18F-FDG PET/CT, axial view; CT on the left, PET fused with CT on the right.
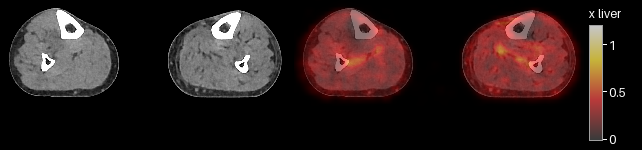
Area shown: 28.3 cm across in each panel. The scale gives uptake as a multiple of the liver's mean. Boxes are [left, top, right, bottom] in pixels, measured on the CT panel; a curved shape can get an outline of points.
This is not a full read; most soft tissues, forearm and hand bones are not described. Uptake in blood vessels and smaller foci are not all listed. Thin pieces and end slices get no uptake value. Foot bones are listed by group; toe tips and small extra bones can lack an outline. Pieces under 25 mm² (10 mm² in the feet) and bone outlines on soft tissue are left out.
The slice passes through the lower legs.
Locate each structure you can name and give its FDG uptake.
Left fibula at [236, 54, 250, 72]. Right fibula: [41, 53, 54, 70]. Left tibia [211, 11, 241, 39]: mean uptake 0.2 times the liver's. The right tibia is at [56, 8, 83, 39], mean uptake 0.2 times the liver's.